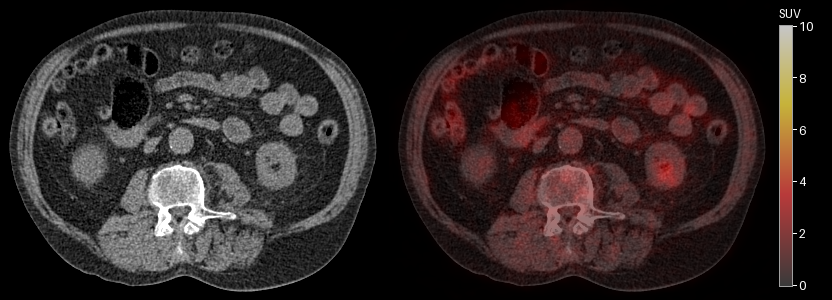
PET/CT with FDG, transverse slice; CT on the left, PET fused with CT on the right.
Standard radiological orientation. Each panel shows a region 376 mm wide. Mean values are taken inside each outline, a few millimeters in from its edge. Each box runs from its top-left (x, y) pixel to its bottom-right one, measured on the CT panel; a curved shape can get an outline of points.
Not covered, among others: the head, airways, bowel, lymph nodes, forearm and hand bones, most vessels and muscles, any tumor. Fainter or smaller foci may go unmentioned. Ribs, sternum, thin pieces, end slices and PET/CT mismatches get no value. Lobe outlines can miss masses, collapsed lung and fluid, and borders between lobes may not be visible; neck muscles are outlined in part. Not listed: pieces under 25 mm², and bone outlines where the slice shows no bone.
The slice passes through the abdomen.
[{"structure": "left kidney", "location": "(255, 142) to (296, 189)", "uptake": "SUVmean 1.7"}, {"structure": "right kidney", "location": "(72, 145) to (105, 183)"}, {"structure": "aorta", "location": "(169, 127) to (192, 152)", "uptake": "SUVmean 1.4"}, {"structure": "inferior vena cava", "location": "(144, 138) to (159, 152)"}, {"structure": "left deep back muscles", "location": "(190, 221) to (257, 269)", "uptake": "SUVmean 0.8"}, {"structure": "right deep back muscles", "location": "(104, 227) to (175, 269)", "uptake": "SUVmean 1.0"}, {"structure": "left psoas", "location": "(216, 165) to (248, 206)", "uptake": "SUVmean 0.8"}, {"structure": "right psoas", "location": "(123, 171) to (146, 215)", "uptake": "SUVmean 1.1"}, {"structure": "vertebrae (parts of two levels)", "location": "(150, 165) to (234, 235) and (184, 222) to (197, 234) and (161, 224) to (171, 234)", "uptake": "SUVmean 1.5"}]